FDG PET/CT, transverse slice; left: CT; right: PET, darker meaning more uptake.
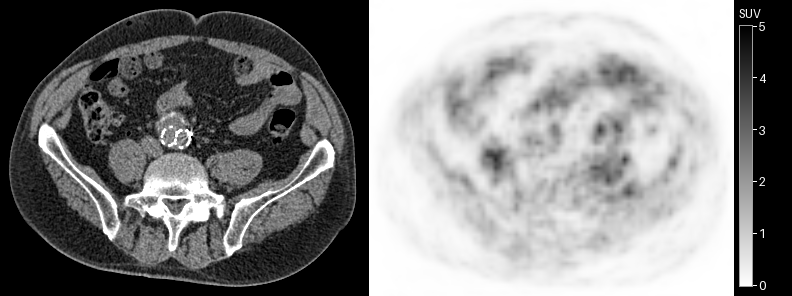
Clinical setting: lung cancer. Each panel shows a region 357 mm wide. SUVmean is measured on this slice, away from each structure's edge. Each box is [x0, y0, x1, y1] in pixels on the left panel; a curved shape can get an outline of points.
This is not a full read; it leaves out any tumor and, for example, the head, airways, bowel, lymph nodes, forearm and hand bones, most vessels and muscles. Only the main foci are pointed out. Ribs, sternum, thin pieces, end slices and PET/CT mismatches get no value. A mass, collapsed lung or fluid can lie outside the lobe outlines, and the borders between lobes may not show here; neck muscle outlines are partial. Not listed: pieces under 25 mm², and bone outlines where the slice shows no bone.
The slice passes through the pelvis.
Aorta at [163, 119, 188, 144]. Inferior vena cava [142, 137, 161, 155]: SUVmean about 1.0. Left deep back muscles [182, 226, 219, 265]: SUVmean about 0.8. Right deep back muscles [121, 217, 167, 261]: SUVmean about 0.9. The left gluteus medius is at [248, 172, 328, 241], SUVmean about 0.9. Right gluteus medius outline 45,156 84,189 96,209 96,224 89,222 61,195 43,164: SUVmean about 0.6. Left iliopsoas [211, 149, 259, 184] and outline 305,151 307,158 290,181 279,187 266,188 254,195 243,195 255,186 284,177: SUVmean about 2.4. The right psoas is at [109, 140, 144, 181], SUVmean about 2.6. Right iliacus: [86, 168, 99, 179]. Left ilium, outline 324,138 334,150 332,166 262,207 246,227 241,246 227,255 224,236 236,204 242,199 257,198 267,191 280,190 291,184 309,160 315,145, SUVmean about 1.1. The right ilium is at outline 44,122 53,127 68,160 102,187 116,204 119,229 112,240 103,232 97,205 87,191 38,144 38,130, SUVmean about 1.0. Sacrum at [216, 205, 223, 216]. The vertebra is at [126, 176, 222, 250], SUVmean about 1.2.